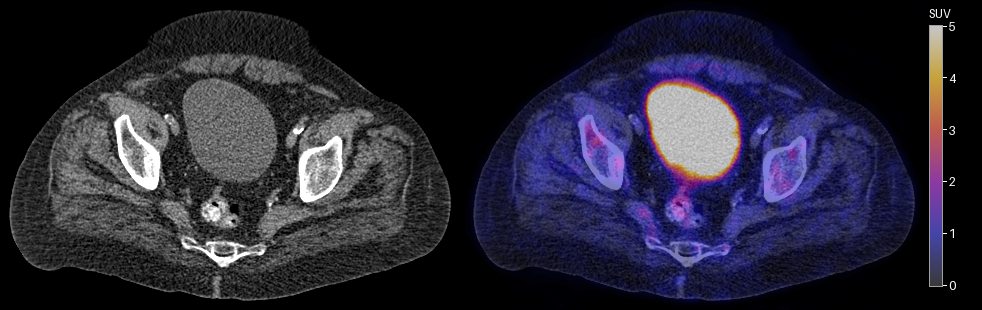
FDG PET/CT, transverse slice; CT on the left, PET fused with CT on the right.
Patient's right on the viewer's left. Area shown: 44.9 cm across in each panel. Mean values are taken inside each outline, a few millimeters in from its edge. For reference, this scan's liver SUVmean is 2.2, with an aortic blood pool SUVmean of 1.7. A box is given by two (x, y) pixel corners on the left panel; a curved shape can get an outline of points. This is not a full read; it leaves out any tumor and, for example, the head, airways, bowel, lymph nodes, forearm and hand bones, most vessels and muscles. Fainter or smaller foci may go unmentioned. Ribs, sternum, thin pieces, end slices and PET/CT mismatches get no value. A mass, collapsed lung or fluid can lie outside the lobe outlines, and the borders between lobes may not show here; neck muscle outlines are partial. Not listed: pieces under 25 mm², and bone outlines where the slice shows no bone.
Pelvic level.
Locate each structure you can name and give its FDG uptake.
| Structure | Location | Uptake |
|---|---|---|
| urinary bladder | (185, 85)-(274, 175) | peak above SUV 5, the top of the scale |
| left external iliac artery | (293, 122)-(304, 133) | - |
| right external iliac artery | (164, 114)-(174, 122) | - |
| left external iliac vein | (285, 131)-(297, 147) | - |
| right external iliac vein | (170, 120)-(180, 135) | - |
| left gluteus maximus | (267, 208)-(401, 265) | SUVmean 0.5 |
| right gluteus maximus | (53, 196)-(181, 261) | SUVmean 0.5 |
| left gluteus medius | (344, 149)-(400, 212) | SUVmean 0.6 |
| right gluteus medius | (56, 129)-(107, 196) | SUVmean 0.8 |
| left gluteus minimus | outline (361, 143) (369, 143) (375, 148) (371, 164) (346, 195) (330, 199) | SUVmean 0.8 |
| right gluteus minimus | (88, 120)-(132, 184) | SUVmean 0.8 |
| left iliopsoas | (301, 113)-(361, 147) | SUVmean 0.7 |
| right iliopsoas | (108, 97)-(164, 147) | SUVmean 0.8 |
| left ilium and acetabulum | (299, 136)-(341, 201) | SUVmean 1.2 |
| right ilium | (115, 116)-(160, 188) | SUVmean 1.3 |
| sacrum | (181, 236)-(264, 265) | SUVmean 0.8 |